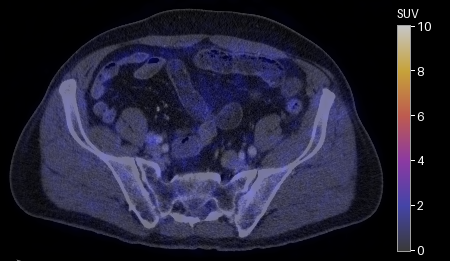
FDG PET/CT, axial slice; PET fused with CT.
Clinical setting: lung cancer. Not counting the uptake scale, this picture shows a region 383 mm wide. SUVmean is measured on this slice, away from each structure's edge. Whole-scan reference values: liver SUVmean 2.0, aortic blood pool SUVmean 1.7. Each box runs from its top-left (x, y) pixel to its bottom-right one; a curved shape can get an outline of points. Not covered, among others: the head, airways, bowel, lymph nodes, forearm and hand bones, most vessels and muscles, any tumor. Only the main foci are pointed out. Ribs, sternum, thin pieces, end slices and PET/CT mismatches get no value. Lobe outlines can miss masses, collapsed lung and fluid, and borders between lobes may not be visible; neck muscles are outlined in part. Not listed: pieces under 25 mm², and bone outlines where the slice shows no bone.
The slice passes through the pelvis.
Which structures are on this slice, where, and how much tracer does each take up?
The left iliac artery is at (248, 145) to (256, 155). Right iliac artery at (154, 135) to (162, 141). Left iliac vein: (223, 152) to (245, 168). The right iliac vein is at (146, 142) to (160, 154). Left paraspinal muscles (200, 222) to (230, 237): mean SUV 0.6. The right paraspinal muscles are at (161, 219) to (187, 235), mean SUV 0.6. Left gluteus maximus (258, 187) to (351, 235): mean SUV 0.6. Right gluteus maximus outline (43, 170) (110, 199) (130, 213) (136, 228) (121, 228) (90, 212) (61, 205) (44, 188): mean SUV 0.7. Left gluteus medius outline (342, 115) (350, 122) (353, 135) (350, 174) (285, 205) (272, 205) (281, 187) (329, 148) (334, 140) (335, 125): mean SUV 0.7. The right gluteus medius is at (40, 119) to (117, 194), mean SUV 0.7. Left gluteus minimus at (318, 107) to (334, 155). Right gluteus minimus at outline (57, 101) (62, 107) (68, 131) (85, 152) (71, 148) (61, 137) (55, 111). The left iliopsoas muscle is at (254, 95) to (319, 164), mean SUV 0.7. Right iliopsoas muscle, (80, 107) to (148, 154), mean SUV 0.6. Left iliac bone, outline (325, 89) (330, 90) (334, 97) (328, 109) (321, 146) (285, 176) (264, 214) (251, 231) (241, 237) (235, 225) (235, 215) (257, 178) (258, 170) (282, 167) (308, 146), mean SUV 1.0. Right iliac bone, outline (68, 79) (74, 79) (76, 84) (74, 98) (80, 123) (88, 138) (104, 152) (137, 159) (134, 163) (140, 183) (157, 219) (150, 228) (141, 223) (129, 206) (108, 164) (81, 146) (69, 131) (60, 92) (61, 82), mean SUV 0.9. The sacrum is at (138, 159) to (254, 226), mean SUV 0.9.